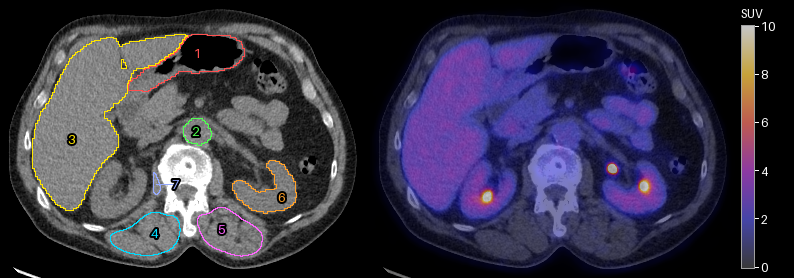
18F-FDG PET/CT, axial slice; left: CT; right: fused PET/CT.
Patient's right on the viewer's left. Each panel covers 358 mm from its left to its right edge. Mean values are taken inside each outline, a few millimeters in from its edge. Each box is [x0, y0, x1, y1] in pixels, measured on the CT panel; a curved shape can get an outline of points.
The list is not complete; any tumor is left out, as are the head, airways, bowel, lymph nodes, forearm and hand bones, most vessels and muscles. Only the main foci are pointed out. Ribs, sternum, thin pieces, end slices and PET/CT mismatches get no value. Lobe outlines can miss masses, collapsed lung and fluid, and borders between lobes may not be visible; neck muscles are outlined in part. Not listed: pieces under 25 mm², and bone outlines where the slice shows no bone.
Abdominal level.
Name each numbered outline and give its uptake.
1: stomach with its contents, mean SUV 0.8, well below the liver
2: aorta, mean SUV 2.1, below the liver
3: liver, mean SUV 2.9
4: right paraspinal muscles, mean SUV 0.6
5: left paraspinal muscles, mean SUV 0.6
6: left kidney, mean SUV 3.2, similar to the liver
7: right psoas muscle
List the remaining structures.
Gallbladder: [105, 111, 113, 120]
Right kidney: [91, 160, 145, 217]; mean SUV 3.5, above the liver
Pancreas: [145, 83, 181, 125]; mean SUV 1.9, below the liver
IVC: [148, 124, 170, 140]
Left psoas muscle: [213, 165, 221, 191]
Vertebrae (parts of two levels): [159, 145, 210, 212] and [173, 200, 199, 235]; mean SUV 2.0
Right ribs: [34, 95, 43, 106] and [25, 132, 30, 149] and [37, 188, 48, 208] and [84, 224, 103, 230]
Left ribs: [324, 117, 332, 126] and [331, 162, 336, 176] and [288, 216, 299, 222]
On PET there is increased uptake at [236, 162, 248, 174] and [268, 177, 282, 196], in or next to the left kidney (highest among them: peak above the display maximum of SUV 10). Increased uptake in or close to the right kidney lies at [102, 188, 124, 206]; peak above the display maximum of SUV 10.